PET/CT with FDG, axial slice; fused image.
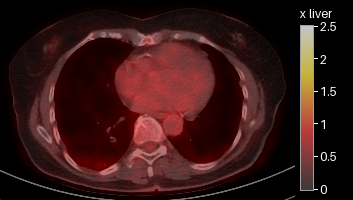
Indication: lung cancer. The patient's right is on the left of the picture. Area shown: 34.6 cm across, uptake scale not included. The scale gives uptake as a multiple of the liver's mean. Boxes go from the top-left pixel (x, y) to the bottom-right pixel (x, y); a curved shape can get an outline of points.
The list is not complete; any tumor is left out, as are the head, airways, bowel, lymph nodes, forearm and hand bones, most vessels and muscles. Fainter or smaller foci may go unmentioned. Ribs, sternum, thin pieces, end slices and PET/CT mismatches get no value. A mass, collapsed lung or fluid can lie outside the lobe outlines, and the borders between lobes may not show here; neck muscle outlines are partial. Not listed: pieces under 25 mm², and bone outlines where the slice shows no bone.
Chest.
[{"structure": "lower lobe of the left lung", "location": "(169, 103) to (241, 163)", "uptake": "about 0.3 x liver"}, {"structure": "lower lobe of the right lung", "location": "(59, 105) to (137, 169)", "uptake": "about 0.3 x liver"}, {"structure": "middle lobe of the right lung", "location": "(54, 38) to (131, 124)", "uptake": "about 0.2 x liver"}, {"structure": "upper lobe of the left lung", "location": "(205, 46) to (242, 104)", "uptake": "about 0.2 x liver"}, {"structure": "heart muscle", "location": "outline (192, 56) (202, 57) (208, 62) (213, 74) (213, 85) (209, 96) (200, 107) (187, 110) (185, 106) (196, 100) (204, 88) (203, 69) (199, 65) (193, 65) (181, 75) (166, 72)"}, {"structure": "left atrium", "location": "(132, 90) to (184, 111)", "uptake": "about 0.7 x liver"}, {"structure": "right atrium", "location": "(114, 59) to (145, 96)", "uptake": "about 0.7 x liver"}, {"structure": "left ventricle", "location": "(161, 66) to (204, 105)", "uptake": "about 0.6 x liver"}, {"structure": "right ventricle", "location": "(137, 43) to (192, 71)", "uptake": "about 0.6 x liver"}, {"structure": "aorta", "location": "(162, 114) to (182, 136)", "uptake": "about 0.7 x liver"}, {"structure": "left paraspinal muscles", "location": "(154, 159) to (187, 177)", "uptake": "about 0.3 x liver"}, {"structure": "right paraspinal muscles", "location": "(119, 161) to (146, 179)", "uptake": "about 0.4 x liver"}, {"structure": "right scapula", "location": "(37, 126) to (51, 142)"}, {"structure": "sternum", "location": "(136, 34) to (156, 45)"}, {"structure": "vertebrae (parts of two levels)", "location": "(134, 117) to (164, 143) and (126, 148) to (165, 166) and (148, 167) to (151, 175)", "uptake": "about 0.7 x liver"}, {"structure": "right ribs", "location": "(69, 42) to (84, 53) and (49, 88) to (53, 102) and (50, 110) to (54, 123) and (54, 129) to (59, 143) and (65, 154) to (80, 170) and (101, 165) to (118, 174)"}, {"structure": "left ribs", "location": "(202, 39) to (218, 48) and (237, 70) to (244, 79) and (243, 88) to (247, 98) and (242, 106) to (246, 119) and (230, 131) to (240, 150) and (190, 163) to (213, 169)"}]